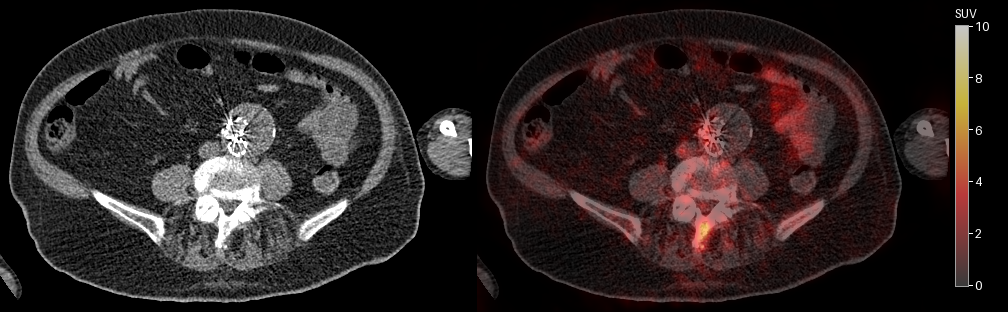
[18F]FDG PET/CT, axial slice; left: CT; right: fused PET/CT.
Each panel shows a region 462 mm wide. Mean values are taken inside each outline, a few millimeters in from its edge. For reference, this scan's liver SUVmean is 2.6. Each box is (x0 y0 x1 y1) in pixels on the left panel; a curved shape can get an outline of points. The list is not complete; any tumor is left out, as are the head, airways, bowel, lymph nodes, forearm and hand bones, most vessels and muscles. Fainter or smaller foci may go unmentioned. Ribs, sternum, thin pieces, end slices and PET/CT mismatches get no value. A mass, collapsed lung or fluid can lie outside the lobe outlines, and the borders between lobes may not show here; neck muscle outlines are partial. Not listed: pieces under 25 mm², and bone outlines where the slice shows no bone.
Level of the iliac crests.
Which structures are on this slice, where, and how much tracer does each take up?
The aorta is at (225 110 274 154), SUVmean about 1.1, below the liver. The inferior vena cava is at (199 142 218 157). The left deep back muscles are at (230 230 288 269), SUVmean about 0.9. The right deep back muscles are at (169 221 215 269), SUVmean about 1.0. The right gluteus medius is at (112 215 134 228). Left psoas (259 159 289 197): SUVmean about 0.8. Right psoas, (153 165 191 200), SUVmean about 0.9. Left ilium, outline 344,199 348,199 348,204 337,217 306,240 298,237 301,224, SUVmean about 1.7. The right ilium is at outline 92,190 138,212 160,218 163,238 156,243 134,221 99,203, SUVmean about 1.3. The vertebrae (parts of two levels) are at (195 158 232 189) and outline 249,187 257,187 259,198 280,206 262,209 252,217 246,211 239,212 237,224 219,246 216,244 221,217 218,207 210,204 198,217 196,202 199,196 212,196 229,218 242,199 218,197 213,190 231,192 and (201 208 217 220) and (239 213 248 220), SUVmean about 1.6 away from the focus.
There is a focus of increased uptake at the edge of the spine (peak SUV 6.1 in this picture), at (220 221 233 242).